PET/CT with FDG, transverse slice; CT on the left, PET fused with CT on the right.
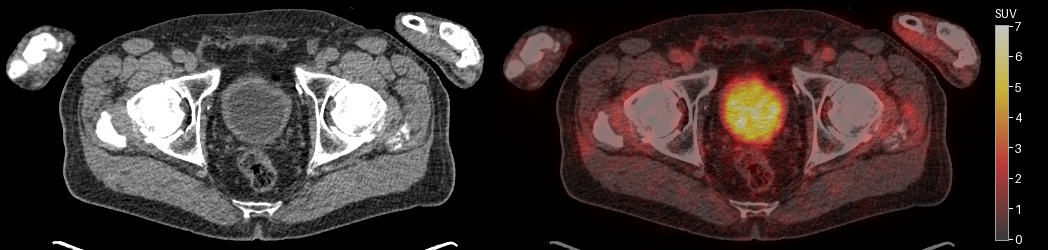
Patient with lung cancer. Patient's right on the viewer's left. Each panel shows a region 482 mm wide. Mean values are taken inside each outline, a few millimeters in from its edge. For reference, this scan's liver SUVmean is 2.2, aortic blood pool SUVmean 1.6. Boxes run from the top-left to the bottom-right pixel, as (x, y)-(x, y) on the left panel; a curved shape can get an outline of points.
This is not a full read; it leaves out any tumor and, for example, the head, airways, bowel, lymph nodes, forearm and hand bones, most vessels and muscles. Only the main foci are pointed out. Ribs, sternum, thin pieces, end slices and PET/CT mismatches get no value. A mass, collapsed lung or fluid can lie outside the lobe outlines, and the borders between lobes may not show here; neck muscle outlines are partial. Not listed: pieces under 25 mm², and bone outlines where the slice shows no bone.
The slice passes through the pelvis.
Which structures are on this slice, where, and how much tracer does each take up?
[{"structure": "bladder", "location": "(222, 77)-(290, 141)", "uptake": "SUV up to 6.8 here"}, {"structure": "left femoral artery", "location": "(326, 48)-(339, 60)"}, {"structure": "right femoral artery", "location": "(172, 50)-(183, 61)"}, {"structure": "left femoral vein", "location": "(315, 53)-(327, 69)"}, {"structure": "right femoral vein", "location": "(183, 54)-(196, 70)"}, {"structure": "left gluteus maximus", "location": "(281, 148)-(425, 221)", "uptake": "mean SUV 0.6"}, {"structure": "right gluteus maximus", "location": "(87, 150)-(233, 223)", "uptake": "mean SUV 0.6"}, {"structure": "right gluteus medius", "location": "(83, 104)-(97, 138)"}, {"structure": "left iliopsoas muscle", "location": "(338, 51)-(376, 78)", "uptake": "mean SUV 0.5"}, {"structure": "right iliopsoas muscle", "location": "(138, 53)-(173, 73)", "uptake": "mean SUV 0.8"}, {"structure": "left pelvic bone around the acetabulum", "location": "outline (295, 67) (344, 79) (347, 82) (342, 87) (344, 89) (337, 95) (335, 92) (328, 96) (323, 115) (335, 127) (370, 134) (370, 140) (325, 163) (309, 166) (317, 141) (317, 116) (312, 97) (302, 87) (297, 87)", "uptake": "mean SUV 0.6"}, {"structure": "right pelvic bone around the acetabulum", "location": "outline (212, 68) (219, 68) (220, 75) (216, 87) (203, 99) (200, 107) (199, 143) (203, 159) (200, 166) (164, 152) (147, 141) (147, 137) (166, 133) (180, 122) (185, 124) (191, 115) (188, 99) (172, 92) (166, 82) (205, 73)", "uptake": "mean SUV 0.5"}, {"structure": "coccyx or lowest sacrum", "location": "(234, 201)-(279, 215)"}, {"structure": "left femur", "location": "(331, 84)-(386, 136) and (387, 121)-(409, 147)", "uptake": "mean SUV 0.6"}, {"structure": "right femur", "location": "(120, 84)-(183, 138) and (96, 111)-(125, 147)", "uptake": "mean SUV 0.6"}]